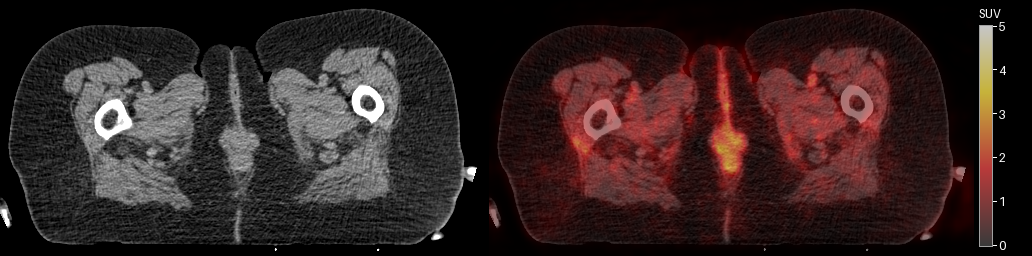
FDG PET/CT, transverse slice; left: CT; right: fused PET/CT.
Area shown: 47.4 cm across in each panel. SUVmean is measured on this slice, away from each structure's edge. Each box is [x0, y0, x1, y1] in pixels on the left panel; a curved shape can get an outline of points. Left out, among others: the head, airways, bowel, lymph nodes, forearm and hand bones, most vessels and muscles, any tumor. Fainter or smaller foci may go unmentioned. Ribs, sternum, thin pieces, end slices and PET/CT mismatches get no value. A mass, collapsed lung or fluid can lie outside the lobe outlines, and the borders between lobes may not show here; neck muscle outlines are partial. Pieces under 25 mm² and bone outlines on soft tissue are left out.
Upper thighs.
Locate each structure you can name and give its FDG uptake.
Left gluteus maximus, [306, 135, 384, 200], SUVmean about 0.8. Right gluteus maximus [92, 155, 184, 205]: SUVmean about 0.8. Left femur, [352, 85, 383, 122], SUVmean about 0.8. The right femur is at [94, 99, 133, 139], SUVmean about 0.9.